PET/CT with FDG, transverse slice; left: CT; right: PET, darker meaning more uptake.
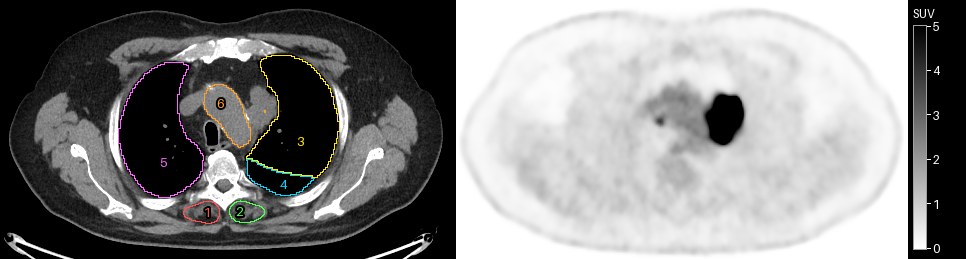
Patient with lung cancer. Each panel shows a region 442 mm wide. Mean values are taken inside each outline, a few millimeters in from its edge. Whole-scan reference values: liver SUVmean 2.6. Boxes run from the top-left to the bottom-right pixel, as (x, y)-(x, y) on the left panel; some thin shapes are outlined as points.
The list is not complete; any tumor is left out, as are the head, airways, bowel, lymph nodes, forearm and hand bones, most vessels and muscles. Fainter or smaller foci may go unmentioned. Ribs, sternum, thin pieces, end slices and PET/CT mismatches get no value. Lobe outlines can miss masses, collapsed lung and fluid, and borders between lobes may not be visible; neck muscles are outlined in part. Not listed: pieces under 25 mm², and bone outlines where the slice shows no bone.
The slice passes through the chest.
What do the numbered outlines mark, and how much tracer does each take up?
1: right deep back muscles, SUVmean 0.8
2: left deep back muscles, SUVmean 0.9
3: left upper lobe, SUVmean 0.7 outside the focus, well below the liver
4: left lower lobe, SUVmean 0.7, well below the liver
5: right upper lobe, SUVmean 0.8, well below the liver
6: aorta, SUVmean 2.2, below the liver
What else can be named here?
Left scapula: outline (376, 148) (382, 150) (382, 156) (368, 162) (360, 182) (341, 199) (340, 207) (343, 211) (340, 214) (326, 212) (315, 217) (316, 210) (330, 204) (358, 181) (369, 152)
Right scapula: outline (74, 144) (84, 149) (91, 175) (96, 182) (114, 199) (127, 205) (131, 210) (130, 216) (118, 211) (103, 212) (109, 199) (92, 180) (86, 161) (71, 153); SUVmean 1.0
Sternum: (204, 38)-(249, 62)
Vertebrae (parts of two levels): (213, 151)-(233, 158) and (190, 157)-(255, 207); SUVmean 1.2
Right ribs: (110, 103)-(121, 169) and (142, 198)-(176, 209)
Left ribs: (336, 89)-(346, 148) and (240, 173)-(250, 184) and outline (325, 181) (327, 182) (321, 191) (309, 201) (294, 206) (288, 206) (284, 203) (291, 198) (308, 193)
There is a focus of increased uptake at the edge of the left upper lobe (peak above SUV 5, the top of the scale), at (249, 94)-(287, 144).